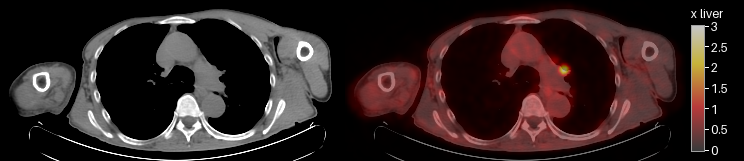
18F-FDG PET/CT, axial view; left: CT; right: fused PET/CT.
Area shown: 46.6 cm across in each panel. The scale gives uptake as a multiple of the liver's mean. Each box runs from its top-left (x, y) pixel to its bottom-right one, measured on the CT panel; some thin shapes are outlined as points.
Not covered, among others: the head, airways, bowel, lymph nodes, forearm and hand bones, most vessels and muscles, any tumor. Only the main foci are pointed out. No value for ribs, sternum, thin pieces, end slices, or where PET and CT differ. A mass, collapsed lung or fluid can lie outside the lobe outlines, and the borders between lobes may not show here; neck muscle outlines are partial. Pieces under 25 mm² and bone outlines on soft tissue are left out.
Thoracic level.
The left lower lobe is at (209, 83) to (269, 133), mean uptake 0.2 times the liver's. Right lower lobe (103, 83) to (193, 138): mean uptake 0.2 times the liver's. The left upper lobe is at (178, 19) to (268, 86), mean uptake 0.2 times the liver's. The right upper lobe is at (96, 23) to (167, 100), mean uptake 0.2 times the liver's. Aorta (166, 34) to (196, 62) and (201, 93) to (225, 118): mean uptake 0.6 times the liver's. The pulmonary artery is at (198, 66) to (221, 90), mean uptake 0.6 times the liver's. Left deep back muscles (192, 132) to (213, 145): mean uptake 0.5 times the liver's. Right deep back muscles, (165, 132) to (185, 147), mean uptake 0.4 times the liver's. The left humerus is at (297, 41) to (312, 60). Right humerus, (33, 72) to (50, 91), mean uptake 0.5 times the liver's. Left scapula at outline (281, 99) (284, 101) (284, 106) (278, 115) (279, 116) (264, 133) (263, 131) (270, 125). The right scapula is at (88, 111) to (112, 136). Sternum at (160, 16) to (194, 23). Vertebrae (parts of two levels): (177, 95) to (199, 116) and (177, 122) to (183, 127) and (193, 122) to (199, 126) and (178, 126) to (200, 140). Right ribs: (115, 26) to (126, 34) and (95, 47) to (102, 58) and (91, 72) to (95, 81) and (94, 91) to (99, 101) and (102, 110) to (109, 122) and (156, 113) to (177, 137) and (119, 134) to (144, 144). Left ribs at (229, 21) to (240, 29) and (252, 37) to (260, 47) and (265, 56) to (271, 65) and (270, 75) to (274, 86) and (265, 101) to (271, 114) and outline (201, 117) (219, 133) (239, 135) (252, 130) (253, 133) (239, 139) (219, 138) (205, 129).
There is a focus of increased uptake in the left lung field, in or next to the left upper lobe (peak uptake 2.7 times the liver's mean), at (214, 65) to (223, 74).